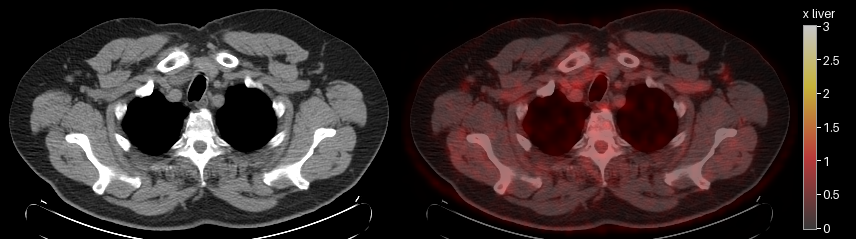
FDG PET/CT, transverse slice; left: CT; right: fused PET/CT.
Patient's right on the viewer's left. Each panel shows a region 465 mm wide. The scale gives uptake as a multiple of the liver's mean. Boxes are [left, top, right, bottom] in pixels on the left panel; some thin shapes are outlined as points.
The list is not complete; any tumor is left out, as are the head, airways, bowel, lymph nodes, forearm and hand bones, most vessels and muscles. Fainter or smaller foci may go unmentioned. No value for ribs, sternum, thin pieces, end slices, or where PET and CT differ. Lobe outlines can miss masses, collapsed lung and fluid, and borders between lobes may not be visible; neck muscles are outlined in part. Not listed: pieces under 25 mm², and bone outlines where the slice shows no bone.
Lower neck and top of the chest.
| Structure | Location | Uptake |
|---|---|---|
| left upper lobe | [217, 86, 275, 150] | mean uptake 0.3 times the liver's |
| right upper lobe | [123, 91, 188, 154] | mean uptake 0.3 times the liver's |
| left thyroid lobe | [198, 59, 217, 79] | - |
| right thyroid lobe | [194, 60, 197, 66] | - |
| left deep back muscles | [206, 157, 235, 183] | mean uptake 0.4 times the liver's |
| right deep back muscles | [165, 157, 197, 186] | mean uptake 0.5 times the liver's |
| left clavicle | [216, 53, 238, 67] | - |
| right clavicle | [156, 52, 187, 71] | mean uptake 0.5 times the liver's |
| left scapula | outline 321,127 330,127 334,133 321,139 302,165 301,174 308,182 305,187 298,186 285,174 269,182 265,180 265,174 300,159 309,149 315,131 | mean uptake 0.3 times the liver's |
| right scapula | outline 71,132 86,135 96,157 104,165 128,177 138,177 138,185 113,176 101,192 96,191 93,185 98,178 98,172 83,149 67,140 66,137 | mean uptake 0.5 times the liver's |
| vertebrae (parts of two levels) | [186, 112, 214, 137] and outline 207,137 225,152 211,156 204,164 201,174 189,156 174,156 174,152 181,149 190,138 196,138 192,143 193,150 202,154 207,143 200,138 | mean uptake 0.7 times the liver's |
| right ribs | [136, 82, 152, 96] and [115, 105, 125, 119] and [173, 134, 186, 148] and [116, 135, 129, 150] | - |
| left ribs | [245, 76, 262, 91] and [273, 103, 283, 117] and [270, 132, 283, 146] and [215, 136, 227, 145] | - |